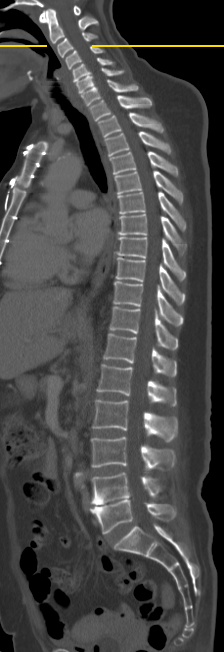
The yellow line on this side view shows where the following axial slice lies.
The slice is at C3.
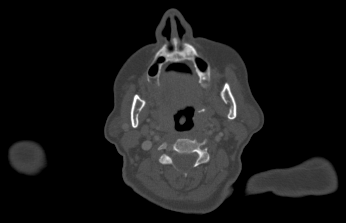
Axial CT, bone window.
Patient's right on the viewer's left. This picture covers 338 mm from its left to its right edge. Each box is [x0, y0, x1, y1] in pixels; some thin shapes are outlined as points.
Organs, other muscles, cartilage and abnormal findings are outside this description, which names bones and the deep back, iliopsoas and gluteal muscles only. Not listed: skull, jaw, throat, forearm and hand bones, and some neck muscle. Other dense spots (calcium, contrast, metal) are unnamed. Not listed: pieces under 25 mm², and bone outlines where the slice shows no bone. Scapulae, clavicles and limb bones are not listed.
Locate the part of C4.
At [160, 154, 174, 167].
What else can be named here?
C3 vertebra: [174, 138, 210, 165] and [158, 143, 165, 148]